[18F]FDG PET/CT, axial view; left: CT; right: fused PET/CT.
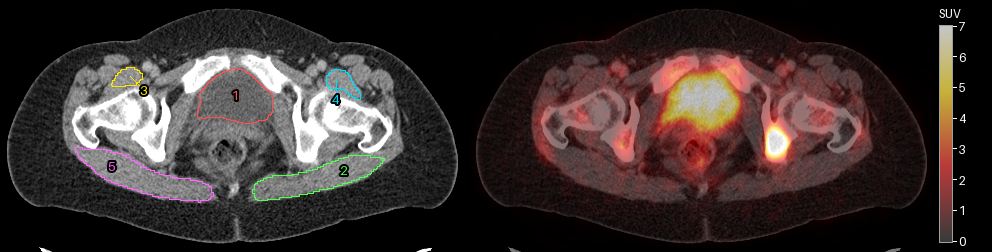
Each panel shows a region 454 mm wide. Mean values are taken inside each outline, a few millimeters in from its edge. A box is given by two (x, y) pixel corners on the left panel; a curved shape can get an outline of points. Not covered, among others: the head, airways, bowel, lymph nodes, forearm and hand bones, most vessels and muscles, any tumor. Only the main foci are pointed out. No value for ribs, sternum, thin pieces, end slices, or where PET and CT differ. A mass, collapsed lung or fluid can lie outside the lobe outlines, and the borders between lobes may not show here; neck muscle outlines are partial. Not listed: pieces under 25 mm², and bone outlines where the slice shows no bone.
The slice passes through the pelvis.
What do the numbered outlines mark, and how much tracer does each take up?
1: bladder, peak above the display maximum of SUV 7
2: left gluteus maximus, mean SUV 0.5
3: right iliopsoas muscle, mean SUV 0.7
4: left iliopsoas muscle, mean SUV 0.9
5: right gluteus maximus, mean SUV 0.6
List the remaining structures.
Left femoral artery: (317, 60)-(325, 69)
Right femoral artery: (143, 62)-(151, 70)
Left femoral vein: (306, 64)-(317, 76)
Right femoral vein: (151, 66)-(159, 74)
Left acetabulum and ischium: (292, 84)-(327, 163); no mean, as the focus overlaps it
Left pubis: (237, 55)-(287, 92); mean SUV 2.7
Right acetabulum and ischium: (132, 98)-(170, 160); mean SUV 2.0
Right pubis: (183, 57)-(228, 92); mean SUV 2.6
Left femur: (309, 90)-(391, 152); mean SUV 0.9
Right femur: (72, 88)-(155, 147); mean SUV 0.8
A focus of increased uptake lies in the left pelvic bone, at (296, 126)-(320, 157); peak above the display maximum of SUV 7.